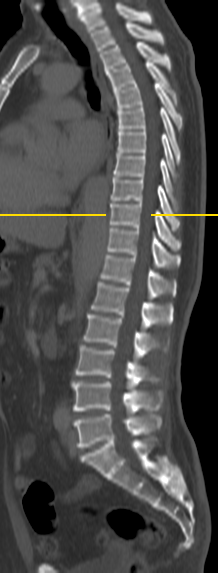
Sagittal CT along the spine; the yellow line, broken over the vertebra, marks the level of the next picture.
Level: T10.
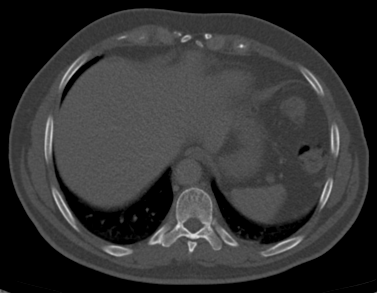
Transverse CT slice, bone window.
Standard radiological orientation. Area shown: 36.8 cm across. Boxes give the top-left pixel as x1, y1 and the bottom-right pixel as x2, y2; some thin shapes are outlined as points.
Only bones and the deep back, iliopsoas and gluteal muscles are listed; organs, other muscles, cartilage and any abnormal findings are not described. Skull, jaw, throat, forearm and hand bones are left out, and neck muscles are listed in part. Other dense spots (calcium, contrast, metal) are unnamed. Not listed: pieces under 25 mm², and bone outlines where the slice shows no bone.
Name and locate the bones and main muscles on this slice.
Structures:
Part of T9: x1=188 y1=240 x2=196 y2=251
T10: x1=161 y1=188 x2=220 y2=250
Left rib 6: x1=302 y1=68 x2=324 y2=96
Left rib 7: x1=331 y1=125 x2=337 y2=157
Left rib 8: x1=320 y1=178 x2=331 y2=210
Left rib 9: outline 297,237 301,237 301,241 287,250 269,254 268,256 260,253 278,243 296,239
Left rib 10: x1=212 y1=219 x2=237 y2=246
Right rib 6: x1=58 y1=54 x2=87 y2=91
Right rib 7: x1=44 y1=117 x2=53 y2=162
Right rib 8: x1=52 y1=188 x2=79 y2=231
Right rib 9: x1=104 y1=246 x2=131 y2=256
Right rib 10: x1=148 y1=219 x2=173 y2=244
Sternum: x1=181 y1=35 x2=190 y2=41
Left paraspinal muscles: x1=195 y1=242 x2=245 y2=264
Right paraspinal muscles: x1=140 y1=242 x2=187 y2=264